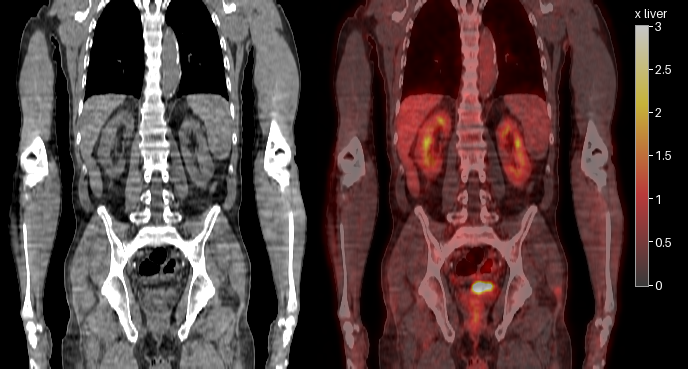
FDG PET/CT, coronal view; CT on the left, PET fused with CT on the right.
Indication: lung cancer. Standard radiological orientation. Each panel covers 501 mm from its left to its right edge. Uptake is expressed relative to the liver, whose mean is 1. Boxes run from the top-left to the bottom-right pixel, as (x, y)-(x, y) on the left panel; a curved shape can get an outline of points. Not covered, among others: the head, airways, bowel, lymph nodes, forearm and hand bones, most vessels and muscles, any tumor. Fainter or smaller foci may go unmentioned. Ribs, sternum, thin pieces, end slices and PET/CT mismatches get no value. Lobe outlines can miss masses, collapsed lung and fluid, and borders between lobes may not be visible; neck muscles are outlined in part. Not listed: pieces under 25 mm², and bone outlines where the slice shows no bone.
The plane lies in the back part of the trunk.
| Structure | Location | Uptake |
|---|---|---|
| left kidney | (179, 119)-(213, 183) | mean uptake 1.1 times the liver's |
| right kidney | (98, 113)-(134, 174) | mean uptake 1.3 times the liver's |
| liver | (81, 94)-(124, 196) | here 1.0 times the whole liver's mean |
| left lower lobe | (166, 3)-(228, 99) | mean uptake 0.3 times the liver's |
| right lower lobe | (85, 9)-(142, 96) | mean uptake 0.3 times the liver's |
| left upper lobe | (172, 0)-(204, 8) | - |
| right upper lobe | (94, 0)-(136, 40) | mean uptake 0.3 times the liver's |
| spleen | (186, 94)-(231, 158) | mean uptake 0.6 times the liver's |
| aorta | (162, 28)-(180, 96) | mean uptake 0.7 times the liver's |
| left gluteus maximus | (221, 331)-(232, 362) and (231, 269)-(244, 296) | mean uptake 0.2 times the liver's |
| right gluteus maximus | (71, 263)-(90, 312) and (83, 325)-(97, 362) | mean uptake 0.3 times the liver's |
| left gluteus medius | (210, 216)-(243, 284) | mean uptake 0.3 times the liver's |
| right gluteus medius | (75, 216)-(104, 277) | mean uptake 0.3 times the liver's |
| left gluteus minimus | (209, 263)-(217, 280) | - |
| right gluteus minimus | (102, 253)-(109, 280) | - |
| left psoas | (169, 138)-(186, 199) | mean uptake 0.2 times the liver's |
| left iliopsoas | (189, 216)-(203, 234) | - |
| right psoas | (125, 138)-(139, 212) | mean uptake 0.3 times the liver's |
| right iliopsoas | (113, 219)-(123, 237) | - |
| left ilium, acetabulum and ischium | outline (213, 206) (219, 206) (219, 212) (210, 234) (204, 241) (203, 255) (204, 271) (214, 290) (211, 296) (208, 297) (207, 302) (202, 306) (202, 309) (199, 309) (196, 313) (194, 321) (191, 322) (188, 328) (186, 337) (180, 340) (178, 328) (186, 321) (189, 288) (194, 274) (194, 269) (192, 268) (192, 263) (189, 262) (187, 253) (192, 241) (201, 234) (205, 227) (205, 219) (213, 209) | mean uptake 0.4 times the liver's |
| right ilium, acetabulum and ischium | outline (98, 206) (104, 206) (111, 222) (113, 234) (122, 244) (127, 256) (122, 269) (122, 277) (127, 291) (130, 321) (136, 331) (136, 340) (129, 340) (118, 313) (115, 309) (112, 309) (108, 297) (102, 293) (103, 285) (110, 271) (111, 244) (106, 234) (104, 222) (98, 215) | mean uptake 0.5 times the liver's |
| sacrum | (124, 225)-(190, 255) | mean uptake 0.6 times the liver's |
| left humerus | (265, 119)-(290, 171) | mean uptake 0.1 times the liver's |
| right humerus | (20, 131)-(47, 174) | mean uptake 0.1 times the liver's |
| left scapula | (222, 0)-(234, 12) | - |
| right scapula | outline (89, 0) (92, 0) (92, 2) (90, 3) (90, 8) (88, 9) (86, 18) (84, 18) (83, 21) (77, 21) (77, 19) (75, 18) (76, 13) (83, 13) (84, 9) (87, 8) | - |
| vertebrae (parts of 13 levels) | (143, 0)-(161, 18) and (144, 19)-(161, 33) and (144, 34)-(161, 49) and (146, 50)-(160, 62) and (147, 63)-(159, 77) and (146, 78)-(159, 93) and (143, 94)-(162, 105) and (141, 109)-(165, 127) and (139, 128)-(168, 146) and (142, 150)-(168, 168) and (144, 169)-(152, 180) and (161, 169)-(168, 180) and (140, 191)-(150, 202) and (162, 191)-(172, 202) and (164, 206)-(180, 221) and (130, 210)-(149, 224) | mean uptake 0.6 times the liver's |
| right ribs | (97, 0)-(109, 12) and (135, 0)-(142, 8) and (89, 19)-(95, 30) and (86, 38)-(91, 49) and (84, 56)-(88, 68) and (82, 75)-(85, 87) and (78, 100)-(81, 115) and (77, 131)-(79, 143) and (83, 166)-(85, 171) | - |
| left ribs | (162, 0)-(169, 8) and (212, 16)-(218, 24) and (220, 38)-(225, 49) and (224, 56)-(229, 71) and (227, 78)-(230, 90) and (230, 103)-(233, 118) and (233, 134)-(236, 143) and (230, 166)-(232, 171) | - |
Increased uptake in or close to the left kidney lies at (200, 141)-(201, 146); peak uptake 2.1 times the liver's mean. Increased uptake in or close to the right kidney lies at (108, 141)-(111, 146); peak uptake 2.1 times the liver's mean.
Further areas of uptake in the abdomen or pelvis: (155, 281)-(175, 293); peak above 3 times the liver's mean, the top of the scale.